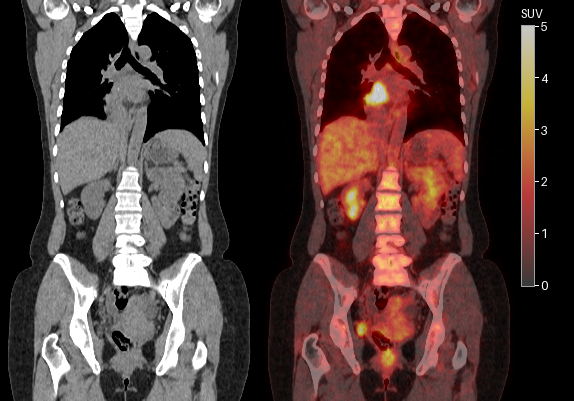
PET/CT with FDG, coronal slice; CT on the left, PET fused with CT on the right.
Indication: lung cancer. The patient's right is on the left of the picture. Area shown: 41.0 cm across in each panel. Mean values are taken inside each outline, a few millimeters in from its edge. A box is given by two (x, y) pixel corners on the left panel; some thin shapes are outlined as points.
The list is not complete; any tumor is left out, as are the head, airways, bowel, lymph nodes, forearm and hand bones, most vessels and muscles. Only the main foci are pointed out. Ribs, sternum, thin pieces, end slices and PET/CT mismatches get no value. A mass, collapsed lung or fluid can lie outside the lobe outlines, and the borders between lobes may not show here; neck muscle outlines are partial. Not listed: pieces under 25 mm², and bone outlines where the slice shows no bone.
The plane lies in the middle of the trunk.
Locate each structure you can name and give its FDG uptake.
Structures:
- Left adrenal: (144, 161)-(146, 170)
- Right adrenal: (108, 161)-(117, 171)
- Left kidney: (146, 167)-(184, 203); mean SUV 2.6, similar to the liver
- Right kidney: (80, 178)-(109, 218); mean SUV 3.4, above the liver
- Liver: (57, 118)-(123, 194) and (157, 131)-(173, 138); mean SUV 2.4
- Lower lobe of the left lung: (143, 66)-(203, 143); mean SUV 0.5, well below the liver
- Lower lobe of the right lung: (61, 97)-(104, 126); mean SUV 0.8, well below the liver
- Middle lobe of the right lung: (63, 79)-(109, 113); mean SUV 0.4, well below the liver
- Upper lobe of the left lung: (138, 13)-(196, 68); mean SUV 0.4, well below the liver
- Upper lobe of the right lung: (65, 13)-(126, 85); mean SUV 0.4, well below the liver
- Pancreas: (169, 165)-(184, 171)
- Spleen: (158, 131)-(203, 179); mean SUV 1.7, below the liver
- Stomach with its contents: (143, 141)-(178, 162); mean SUV 1.3, below the liver
- Left atrium: (113, 77)-(139, 100); mean SUV 3.7, above the liver
- Aorta: (127, 105)-(147, 162) and (138, 47)-(151, 61); mean SUV 1.4, below the liver
- IVC: (112, 114)-(126, 140); mean SUV 1.3, below the liver
- Pulmonary artery: outline (147, 62) (151, 62) (152, 64) (161, 69) (163, 73) (162, 78) (158, 76) (153, 68) (146, 66) and (104, 67)-(119, 78)
- Left gluteus maximus: (206, 324)-(218, 361); mean SUV 0.6
- Left gluteus medius: (185, 262)-(219, 336); mean SUV 0.6
- Right gluteus medius: (37, 262)-(65, 336); mean SUV 0.5
- Right gluteus minimus: (61, 294)-(73, 333)
- Left psoas muscle: (140, 193)-(163, 248); mean SUV 0.6
- Left iliacus muscle: (166, 260)-(180, 273)
- Right psoas muscle: (93, 195)-(114, 258); mean SUV 0.6
- Right iliacus muscle: (72, 259)-(95, 284); mean SUV 0.7
- Left iliac bone, acetabulum and ischium: outline (188, 253) (195, 253) (200, 258) (196, 260) (191, 268) (182, 287) (180, 313) (182, 340) (176, 349) (176, 363) (174, 366) (169, 366) (159, 376) (155, 369) (164, 355) (166, 337) (173, 318) (171, 307) (163, 297) (163, 290) (169, 279) (175, 277) (180, 271) (183, 260) (187, 258); mean SUV 1.3
- Right iliac bone, acetabulum and ischium: outline (58, 253) (64, 253) (69, 260) (73, 273) (84, 287) (92, 285) (93, 299) (85, 313) (85, 318) (90, 334) (90, 342) (92, 343) (92, 355) (99, 367) (97, 374) (94, 374) (91, 370) (84, 354) (81, 353) (70, 334) (70, 324) (75, 308) (75, 292) (65, 270) (54, 259); mean SUV 1.1
- Sacrum: (113, 270)-(165, 293); mean SUV 2.3
- Left clavicle: (171, 2)-(178, 10)
- Right clavicle: (85, 6)-(91, 14)
- Left femur: (192, 341)-(206, 370)
- Right femur: (42, 334)-(68, 393); mean SUV 0.5
- Left humerus: (195, 0)-(220, 16); mean SUV 0.5
- Right humerus: (44, 0)-(67, 20); mean SUV 0.6
- Left scapula: (199, 17)-(211, 21) and (183, 2)-(189, 10) and (216, 73)-(217, 81)
- Right scapula: (73, 4)-(78, 10)
- Vertebrae (parts of 10 levels): (117, 0)-(123, 1) and (140, 0)-(144, 1) and (122, 2)-(145, 18) and (126, 17)-(141, 31) and (128, 30)-(139, 40) and (126, 167)-(136, 170) and (117, 172)-(139, 190) and (115, 193)-(140, 209) and (115, 214)-(140, 231) and (115, 236)-(144, 246) and (122, 247)-(133, 252) and (112, 255)-(151, 271); mean SUV 2.6
- Right ribs: (91, 6)-(117, 23) and (75, 32)-(81, 40) and (66, 47)-(71, 53) and (63, 60)-(66, 68) and (61, 73)-(64, 81) and (59, 88)-(64, 98) and (57, 105)-(61, 115) and (55, 124)-(59, 136) and (53, 144)-(56, 155) and (54, 172)-(57, 181) and (60, 201)-(62, 205)
- Left ribs: outline (149, 4) (153, 4) (162, 11) (165, 11) (168, 15) (168, 18) (165, 18) (161, 14) (158, 14) (156, 10) (146, 8) (146, 6) (148, 6) and (143, 15)-(145, 18) and (179, 26)-(187, 33) and (191, 37)-(196, 46) and (196, 51)-(200, 57) and (197, 62)-(200, 70) and (199, 77)-(203, 87) and (199, 94)-(203, 104) and (201, 112)-(204, 123) and (204, 133)-(206, 145) and (204, 161)-(206, 171) and (201, 189)-(203, 198)
Increased uptake in or close to the right kidney lies at (87, 191)-(94, 201) and (90, 206)-(95, 216); brightest of these: peak above the display maximum of SUV 5.
There is increased uptake at (99, 326)-(101, 333) (SUV up to 4.5 here).